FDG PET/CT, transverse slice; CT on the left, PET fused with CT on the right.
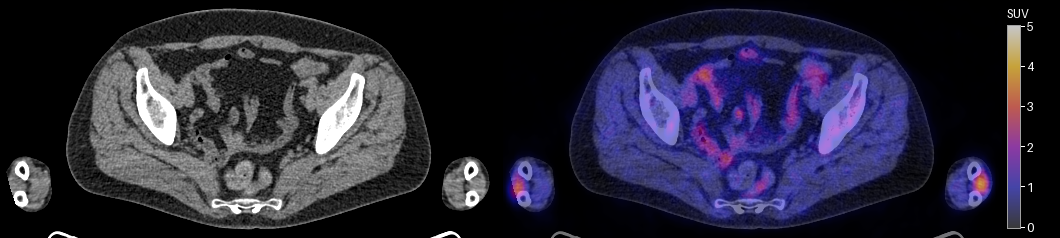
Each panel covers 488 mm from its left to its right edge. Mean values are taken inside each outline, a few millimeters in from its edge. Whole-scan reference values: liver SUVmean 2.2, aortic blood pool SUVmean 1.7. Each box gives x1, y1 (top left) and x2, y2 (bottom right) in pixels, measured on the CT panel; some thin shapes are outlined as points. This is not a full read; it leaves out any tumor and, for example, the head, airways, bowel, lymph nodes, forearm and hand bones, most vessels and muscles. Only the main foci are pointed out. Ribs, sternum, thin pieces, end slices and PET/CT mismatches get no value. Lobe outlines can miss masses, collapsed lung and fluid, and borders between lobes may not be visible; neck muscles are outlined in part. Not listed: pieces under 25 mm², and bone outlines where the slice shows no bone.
The slice passes through the pelvis.
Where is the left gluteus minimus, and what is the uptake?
Outline 372,74 382,77 373,112 356,132 345,136 365,105 366,82; SUVmean 0.8.
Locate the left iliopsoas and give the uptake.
Outline 355,57 364,60 362,69 351,74 344,92 328,107 315,109 311,99 315,86 328,82; SUVmean 0.9.
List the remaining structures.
Right external iliac artery: x1=181 y1=79 x2=190 y2=87
Right iliopsoas: outline 137,53 150,57 180,86 182,101 172,104 155,89 146,68 135,59; SUVmean 0.9
Left gluteus maximus: outline 389,145 394,146 394,159 388,169 346,185 302,209 289,207 292,196 301,186 332,163 361,151; SUVmean 0.7
Right ilium: x1=137 y1=68 x2=176 y2=144; SUVmean 1.0
Right gluteus minimus: outline 123,65 131,73 134,109 151,136 144,135 135,127 121,105 117,80 118,70; SUVmean 0.8
Right gluteus maximus: outline 92,133 179,171 207,200 208,210 195,209 173,193 106,172 95,155; SUVmean 0.7
Left external iliac artery: x1=309 y1=85 x2=316 y2=92
Left ilium: x1=315 y1=73 x2=364 y2=153; SUVmean 1.4
Right external iliac vein: x1=184 y1=88 x2=193 y2=105
Sacrum: x1=212 y1=199 x2=280 y2=213; SUVmean 0.6
Left gluteus medius: x1=340 y1=76 x2=402 y2=153; SUVmean 0.9
Right gluteus medius: outline 104,70 113,71 114,96 120,115 151,152 137,144 109,141 95,129 92,119 95,86; SUVmean 0.9
Left external iliac vein: x1=304 y1=93 x2=313 y2=110